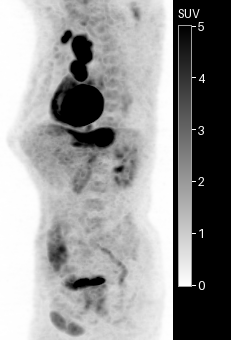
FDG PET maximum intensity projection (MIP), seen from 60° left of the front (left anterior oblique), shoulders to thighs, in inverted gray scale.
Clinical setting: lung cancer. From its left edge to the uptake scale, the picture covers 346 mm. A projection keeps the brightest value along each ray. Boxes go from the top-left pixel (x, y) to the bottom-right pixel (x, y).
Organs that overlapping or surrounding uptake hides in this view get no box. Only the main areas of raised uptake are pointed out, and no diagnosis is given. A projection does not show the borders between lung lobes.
Organs that stand out:
Heart: (48, 72) to (106, 128); peak above the display maximum of SUV 5
Liver: (20, 120) to (105, 195); around SUV 1.7 as projected
Stomach with its contents: (44, 122) to (120, 165); peak above the display maximum of SUV 5
Left kidney: (107, 135) to (143, 189); peak above the display maximum of SUV 5
Right kidney: (66, 148) to (101, 195); SUV up to 3.9 here
Bladder: (60, 273) to (107, 295); peak above the display maximum of SUV 5
Increased uptake in the chest, right of the midline covers (59, 29) to (94, 82) (peak above the display maximum of SUV 5).
Further areas of uptake project over the abdomen or pelvis at (55, 246) to (64, 259); SUV up to 4.6 here.